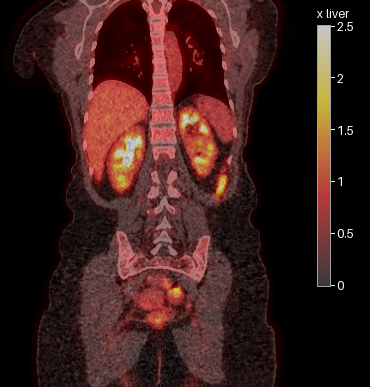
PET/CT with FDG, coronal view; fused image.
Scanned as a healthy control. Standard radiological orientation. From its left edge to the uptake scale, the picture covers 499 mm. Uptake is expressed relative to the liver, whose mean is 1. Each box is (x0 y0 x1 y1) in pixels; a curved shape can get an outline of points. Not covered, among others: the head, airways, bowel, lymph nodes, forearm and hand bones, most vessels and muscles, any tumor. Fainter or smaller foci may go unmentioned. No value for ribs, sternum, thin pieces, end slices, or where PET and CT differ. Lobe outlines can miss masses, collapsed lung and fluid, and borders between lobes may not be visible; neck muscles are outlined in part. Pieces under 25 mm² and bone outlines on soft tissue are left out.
The plane lies in the back part of the trunk.
On this slice:
Right adrenal: (144 116 146 122)
Left kidney: (179 108 217 176); about 1.4 x liver
Right kidney: (107 126 144 192); about 1.5 x liver
Liver: (86 82 146 179); here 1.0 times the whole liver's mean
Lower lobe of the left lung: (166 9 228 106); about 0.4 x liver
Lower lobe of the right lung: (93 16 151 103); about 0.3 x liver
Upper lobe of the left lung: (172 1 218 44); about 0.3 x liver
Upper lobe of the right lung: (97 1 144 43); about 0.3 x liver
Spleen: (197 98 231 144); about 0.7 x liver
Aorta: (165 32 181 91); about 0.8 x liver
Left paraspinal muscles: (171 192 206 242); about 0.2 x liver
Right paraspinal muscles: (122 213 158 242); about 0.2 x liver
Left gluteus maximus: (175 252 229 380); about 0.2 x liver
Right gluteus maximus: (80 252 142 386); about 0.2 x liver
Left gluteus medius: (210 245 213 253)
Right gluteus medius: (108 236 118 264); about 0.2 x liver
Left psoas muscle: (178 154 184 171)
Right psoas muscle: (140 150 150 187)
Left iliac bone: (192 235 209 280); about 0.6 x liver
Right iliac bone: (116 232 133 278); about 0.5 x liver
Sacrum: (129 252 194 278) and (151 245 160 254) and (168 246 176 256); about 0.5 x liver
Left scapula: outline 221,0 223,0 226,4 226,6 228,10 228,14 229,15 229,22 230,23 231,28 232,30 235,32 238,38 237,46 235,47 233,46 232,38 230,36 230,32 229,31 229,18 227,15 227,12 225,9 225,6 224,4 221,2
Right scapula: outline 79,0 84,0 85,1 86,1 86,2 88,4 89,4 89,5 90,6 97,6 98,5 98,4 101,4 102,3 103,3 105,0 108,0 107,1 107,2 106,3 104,3 103,4 103,5 101,5 100,6 95,6 94,7 94,8 93,8 92,9 92,11 90,13 90,15 89,16 89,17 85,22 85,24 84,25 84,30 83,31 83,34 84,35 84,36 83,37 83,40 82,41 82,46 81,47 81,52 79,54 78,59 77,59 76,58 76,56 74,53 74,51 75,50 75,48 76,47 76,44 79,43 82,39 82,31 83,30 83,23 85,21 85,19 87,17 87,16 88,15 88,13 89,12 88,11 88,9 87,8 87,7 85,5 84,5 84,4 82,2 80,2 80,1
Vertebrae (parts of 14 levels): (147 0 165 20) and (149 21 164 33) and (150 34 163 46) and (153 47 164 59) and (153 62 166 74) and (152 76 168 90) and (151 91 171 106) and (150 108 174 124) and (151 126 175 143) and (153 147 174 159) and (167 170 176 182) and (151 172 157 181) and (168 185 171 195) and (147 186 154 197) and (154 188 157 197) and (173 188 179 197) and (154 198 173 213) and (157 215 170 228) and (154 232 170 242); about 0.7 x liver
Right ribs: (112 0 118 3) and (142 3 147 11) and (96 22 101 30) and (92 41 95 50) and (90 59 93 66) and (89 75 92 84) and (88 91 91 100) and (84 111 87 122) and (83 141 85 149) and (89 167 92 173)
Left ribs: (165 3 170 11) and (207 10 215 18) and (216 28 221 36) and (220 44 224 53) and (222 62 225 69) and (224 79 227 88) and (229 100 232 110) and (233 128 235 137) and (228 157 231 163)
On PET there is increased uptake at (182 116 196 125), (196 158 201 162) and (200 125 205 131), in or next to the left kidney (highest among them: peak above the display maximum of 2.5 x liver). Increased uptake in or close to the right kidney lies at (116 136 140 166); peak above the display maximum of 2.5 x liver.